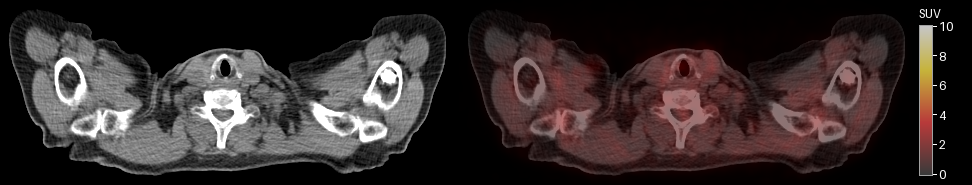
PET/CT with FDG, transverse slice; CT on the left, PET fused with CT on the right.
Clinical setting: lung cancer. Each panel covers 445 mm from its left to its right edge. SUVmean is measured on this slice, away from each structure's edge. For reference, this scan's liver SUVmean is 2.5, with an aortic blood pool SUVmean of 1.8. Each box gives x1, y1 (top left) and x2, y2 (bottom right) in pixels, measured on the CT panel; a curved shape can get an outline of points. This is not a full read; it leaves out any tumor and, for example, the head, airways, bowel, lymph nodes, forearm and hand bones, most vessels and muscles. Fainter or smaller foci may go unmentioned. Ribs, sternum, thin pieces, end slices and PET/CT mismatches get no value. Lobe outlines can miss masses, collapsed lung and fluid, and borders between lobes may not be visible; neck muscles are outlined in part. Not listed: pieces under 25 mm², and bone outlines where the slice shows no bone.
Level of the lower cervical spine.
| Structure | Location | Uptake |
|---|---|---|
| left deep back muscles (part) | x1=229 y1=125 x2=256 y2=150 | SUVmean about 1.1 |
| right deep back muscles (part) | x1=187 y1=121 x2=214 y2=147 | SUVmean about 0.9 |
| left clavicle | x1=312 y1=102 x2=357 y2=134 | SUVmean about 1.0 |
| right clavicle | x1=101 y1=110 x2=133 y2=132 | SUVmean about 1.3 |
| left humerus | x1=363 y1=60 x2=402 y2=111 | SUVmean about 0.8 |
| right humerus | x1=55 y1=57 x2=87 y2=107 | SUVmean about 0.7 |
| left scapula | x1=355 y1=107 x2=385 y2=142 | SUVmean about 1.0 |
| right scapula | x1=72 y1=109 x2=102 y2=137 | SUVmean about 1.1 |
| cervical vertebrae (parts of two levels) | x1=206 y1=90 x2=236 y2=98 and outline 204,94 220,107 231,104 239,94 240,106 257,107 259,115 250,115 245,121 233,124 226,133 225,146 220,149 215,125 208,118 192,112 193,107 207,106 | SUVmean about 1.4 |